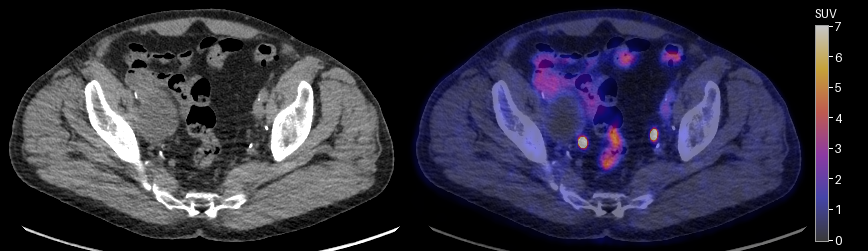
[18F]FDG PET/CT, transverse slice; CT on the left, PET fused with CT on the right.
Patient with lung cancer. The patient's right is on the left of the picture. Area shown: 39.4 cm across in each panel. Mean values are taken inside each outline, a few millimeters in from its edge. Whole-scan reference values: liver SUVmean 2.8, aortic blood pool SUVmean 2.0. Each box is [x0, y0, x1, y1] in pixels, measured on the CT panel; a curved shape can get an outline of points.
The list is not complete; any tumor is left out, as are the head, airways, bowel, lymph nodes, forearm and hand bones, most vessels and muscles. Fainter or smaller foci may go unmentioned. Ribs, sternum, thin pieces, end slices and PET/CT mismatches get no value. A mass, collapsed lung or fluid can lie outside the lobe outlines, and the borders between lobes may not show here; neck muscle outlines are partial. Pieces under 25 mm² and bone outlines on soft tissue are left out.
The slice passes through the pelvis.
The left iliac artery is at [258, 89, 267, 101]. Right iliac artery: [134, 90, 138, 98]. The left iliac vein is at [253, 100, 263, 117]. Left gluteus maximus, [238, 160, 371, 225], SUVmean about 0.5. The right gluteus maximus is at [32, 154, 165, 222], SUVmean about 0.6. Left gluteus medius [319, 83, 373, 161] and [302, 156, 310, 162]: SUVmean about 0.7. The right gluteus medius is at [25, 85, 82, 155], SUVmean about 0.6. Left gluteus minimus, [301, 82, 337, 152], SUVmean about 0.6. Right gluteus minimus outline 71,80 80,87 86,121 109,151 83,139 67,120 64,95 66,84: SUVmean about 0.6. Left iliopsoas, [264, 60, 314, 118], SUVmean about 0.7. The right iliopsoas is at [86, 64, 135, 123], SUVmean about 0.7. Left ilium [271, 81, 313, 160]: SUVmean about 0.8. The right ilium is at [85, 81, 141, 168], SUVmean about 1.1. Sacrum, [153, 185, 244, 216], SUVmean about 0.7.
Further areas of uptake in the abdomen or pelvis: [171, 137, 180, 147] and [243, 129, 250, 140]; highest among them: peak over SUV 7, where the scale ends.